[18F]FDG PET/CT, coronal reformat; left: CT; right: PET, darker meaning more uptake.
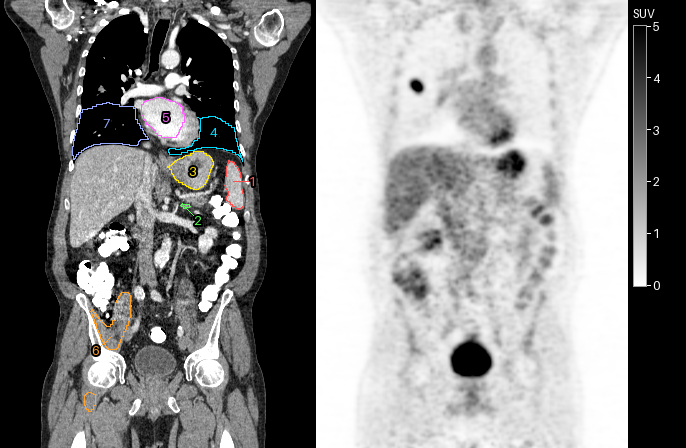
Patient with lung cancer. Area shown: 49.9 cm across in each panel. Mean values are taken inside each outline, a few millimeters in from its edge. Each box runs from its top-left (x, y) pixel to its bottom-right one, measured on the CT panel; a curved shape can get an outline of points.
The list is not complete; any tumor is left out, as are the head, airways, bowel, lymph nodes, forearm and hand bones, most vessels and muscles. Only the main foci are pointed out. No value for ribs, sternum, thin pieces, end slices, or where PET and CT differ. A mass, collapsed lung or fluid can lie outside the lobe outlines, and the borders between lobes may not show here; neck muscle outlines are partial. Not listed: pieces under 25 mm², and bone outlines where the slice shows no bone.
The plane lies in the middle of the trunk.
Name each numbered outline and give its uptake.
1: spleen, mean SUV 2.0
2: left adrenal
3: stomach with its contents, mean SUV 3.2; in or next to it: peak above the display maximum of SUV 5
4: lower lobe of the left lung, mean SUV 0.3
5: left atrium, mean SUV 1.9
6: right iliopsoas muscle, mean SUV 0.8
7: lower lobe of the right lung, mean SUV 0.4
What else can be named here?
Bladder: (135, 346) to (174, 376); peak above the display maximum of SUV 5
Left kidney: (197, 227) to (217, 254)
Liver: (69, 145) to (142, 246) and (150, 162) to (156, 184); mean SUV 2.4
Middle lobe of the right lung: (82, 97) to (119, 108)
Upper lobe of the left lung: (176, 20) to (234, 126); mean SUV 0.4
Upper lobe of the right lung: (82, 14) to (146, 100); mean SUV 0.3
Pancreas: (183, 195) to (205, 205); mean SUV 1.8
Heart muscle: (174, 112) to (199, 144); mean SUV 3.4
Left ventricle: (178, 123) to (184, 135)
Aorta: (155, 233) to (170, 263) and (161, 50) to (179, 66); mean SUV 2.1
Left iliac artery: (151, 290) to (162, 300) and (177, 325) to (182, 334)
Right iliac artery: (134, 286) to (143, 300) and (132, 316) to (139, 330); mean SUV 2.0
Left common iliac vein: (147, 275) to (156, 287)
Left iliac vein: (178, 335) to (185, 348)
Right common iliac vein: (140, 273) to (149, 284)
Right iliac vein: (124, 328) to (132, 339)
IVC: (134, 153) to (153, 272) and (145, 144) to (148, 146); mean SUV 1.9
Portal or splenic vein: (178, 193) to (195, 197) and (204, 190) to (210, 193)
Pulmonary artery: (126, 83) to (161, 97) and (165, 73) to (180, 87); mean SUV 1.7
Left gluteus medius: (227, 302) to (248, 360); mean SUV 0.7
Right gluteus medius: (60, 311) to (78, 357); mean SUV 0.7
Left gluteus minimus: (219, 314) to (236, 366); mean SUV 0.8
Right gluteus minimus: (76, 307) to (88, 358); mean SUV 0.7
Left iliopsoas muscle: (177, 281) to (219, 349) and (211, 394) to (221, 411); mean SUV 0.7
Left iliac bone and acetabulum: outline (226, 288) (231, 290) (231, 296) (222, 308) (219, 317) (217, 357) (202, 360) (196, 365) (196, 368) (194, 366) (190, 370) (190, 379) (186, 379) (185, 367) (183, 366) (185, 359) (206, 343); mean SUV 1.4
Left ischiopubic ramus: (168, 397) to (178, 411); mean SUV 1.6
Right iliac bone and acetabulum: outline (80, 292) (85, 297) (87, 309) (102, 346) (116, 352) (123, 358) (123, 363) (125, 364) (123, 383) (121, 383) (119, 373) (115, 369) (109, 364) (97, 363) (93, 357) (89, 320) (86, 312) (76, 299) (77, 293); mean SUV 1.2
Right ischiopubic ramus: (129, 399) to (140, 414)
Left clavicle: (211, 6) to (218, 14)
Right clavicle: (108, 1) to (117, 7)
Left femur: (195, 359) to (223, 386) and (219, 429) to (233, 447); mean SUV 0.6
Right femur: (88, 361) to (115, 387) and (71, 430) to (85, 447); mean SUV 0.6
Left humerus: (254, 8) to (282, 45); mean SUV 0.4
Right humerus: (45, 0) to (73, 28); mean SUV 0.4
Right ribs: (119, 8) to (128, 13) and (99, 19) to (107, 25) and (89, 36) to (93, 42) and (82, 50) to (87, 56) and (80, 67) to (84, 75) and (77, 85) to (81, 94) and (76, 104) to (81, 116) and (70, 129) to (74, 142) and (69, 160) to (72, 169) and (65, 198) to (68, 208)
Left ribs: (199, 20) to (208, 25) and (218, 33) to (226, 38) and (230, 48) to (235, 52) and (232, 59) to (237, 68) and (232, 81) to (237, 90) and (233, 100) to (238, 110) and (235, 120) to (240, 131) and (239, 143) to (243, 154) and (246, 175) to (248, 182) and (244, 211) to (248, 214)
Focal uptake in the right lung field, in or next to the upper lobe of the right lung, at (94, 79) to (106, 92): peak above the display maximum of SUV 5.
There is also increased uptake at (104, 286) to (107, 290) (SUV up to 4.3 here), outside the named organs.